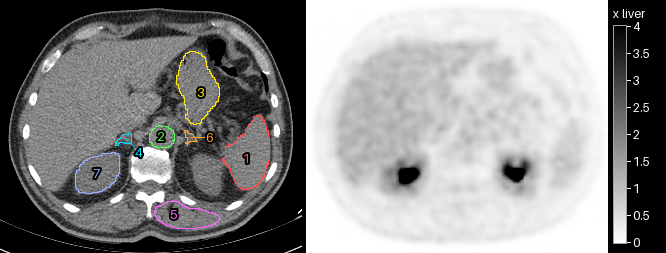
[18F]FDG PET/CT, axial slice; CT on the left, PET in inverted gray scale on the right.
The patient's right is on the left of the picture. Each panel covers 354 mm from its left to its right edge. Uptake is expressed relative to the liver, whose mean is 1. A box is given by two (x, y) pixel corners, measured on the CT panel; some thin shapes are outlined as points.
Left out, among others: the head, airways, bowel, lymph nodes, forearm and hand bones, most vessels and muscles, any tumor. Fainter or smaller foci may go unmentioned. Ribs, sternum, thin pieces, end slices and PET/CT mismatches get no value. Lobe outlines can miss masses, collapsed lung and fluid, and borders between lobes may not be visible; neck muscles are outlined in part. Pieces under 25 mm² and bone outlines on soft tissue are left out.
The slice passes through the abdomen.
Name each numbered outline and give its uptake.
1: spleen, about 0.6 x liver
2: aorta, about 0.9 x liver
3: stomach with its contents, about 0.8 x liver
4: right adrenal
5: left paraspinal muscles, about 0.3 x liver
6: left adrenal
7: right kidney, about 4.0 x liver
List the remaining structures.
Left kidney: (193, 155)-(220, 195); above the display maximum of 4 x liver
Liver: (29, 36)-(193, 191); mean uptake on this slice 1.0 times the whole liver's mean
Upper lobe of the left lung: (263, 75)-(266, 84)
IVC: (121, 119)-(141, 133)
Right paraspinal muscles: (83, 202)-(144, 228); about 0.3 x liver
Vertebra: (133, 172)-(165, 182) and outline (139, 193) (148, 196) (156, 193) (162, 195) (161, 201) (154, 201) (151, 203) (149, 216) (147, 215) (147, 203) (143, 199) (137, 198)
Right ribs: (43, 60)-(52, 71) and (29, 93)-(36, 104) and (23, 125)-(28, 138) and (29, 165)-(40, 183) and (110, 194)-(123, 202) and (64, 204)-(78, 211)
Left ribs: (271, 94)-(277, 106) and (274, 125)-(279, 136) and (266, 163)-(276, 179) and (179, 196)-(194, 204) and (227, 201)-(242, 209)
On PET there is increased uptake at (195, 159)-(224, 182), in or next to the left kidney (peak above the display maximum of 4 x liver). On PET there is increased uptake at (89, 161)-(114, 187), in or next to the right kidney (peak above the display maximum of 4 x liver).